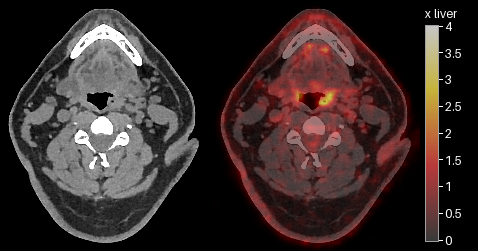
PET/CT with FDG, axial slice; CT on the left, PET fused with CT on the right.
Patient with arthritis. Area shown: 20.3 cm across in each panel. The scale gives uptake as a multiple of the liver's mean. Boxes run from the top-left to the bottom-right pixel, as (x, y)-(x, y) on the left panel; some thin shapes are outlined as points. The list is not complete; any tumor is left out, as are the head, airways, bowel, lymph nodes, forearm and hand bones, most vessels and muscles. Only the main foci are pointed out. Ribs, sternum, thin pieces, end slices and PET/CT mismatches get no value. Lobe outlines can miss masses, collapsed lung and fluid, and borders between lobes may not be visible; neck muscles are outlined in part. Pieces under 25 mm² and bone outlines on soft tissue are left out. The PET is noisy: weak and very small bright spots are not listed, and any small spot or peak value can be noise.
Level of the middle cervical spine.
Cervical vertebrae (parts of two levels): (92, 117)-(111, 134) and (75, 131)-(86, 142) and (118, 132)-(128, 139) and (117, 140)-(126, 145) and (103, 162)-(108, 168).
Focal uptake at the level of the middle of the neck, left of the midline, in front of the spine, at (105, 89)-(125, 106): up to 3.2 x liver. A focus of increased uptake lies at the level of the middle of the neck, right of the midline, in front of the spine, at (80, 89)-(91, 102); up to 2.3 x liver. There is a focus of increased uptake at the level of the middle of the neck, over 4 cm in front of the spine, near the midline (up to 2.1 x liver), at (91, 44)-(101, 55).